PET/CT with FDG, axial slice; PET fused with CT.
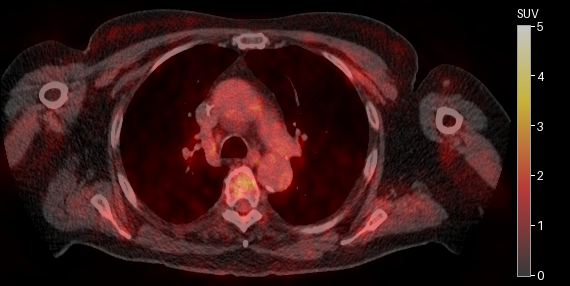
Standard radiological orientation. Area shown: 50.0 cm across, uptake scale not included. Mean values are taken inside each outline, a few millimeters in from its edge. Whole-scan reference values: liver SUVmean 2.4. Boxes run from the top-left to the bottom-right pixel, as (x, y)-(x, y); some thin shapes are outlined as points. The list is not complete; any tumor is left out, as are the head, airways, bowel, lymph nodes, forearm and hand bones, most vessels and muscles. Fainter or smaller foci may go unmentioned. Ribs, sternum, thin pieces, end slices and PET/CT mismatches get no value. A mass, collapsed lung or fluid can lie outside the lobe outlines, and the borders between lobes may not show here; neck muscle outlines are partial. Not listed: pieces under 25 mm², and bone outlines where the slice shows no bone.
Thoracic level.
Lower lobe of the left lung, (269, 170)-(353, 223), mean SUV 0.6, well below the liver. Lower lobe of the right lung at outline (223, 175) (219, 195) (205, 211) (190, 220) (167, 218). Upper lobe of the left lung, (246, 47)-(367, 177), mean SUV 0.4, well below the liver. The upper lobe of the right lung is at (121, 45)-(236, 218), mean SUV 0.5, well below the liver. Aorta, (214, 79)-(259, 120) and (257, 153)-(293, 191), mean SUV 1.6, below the liver. Pulmonary artery: (264, 119)-(293, 155). Left paraspinal muscles, (251, 222)-(283, 246), mean SUV 0.6. The right paraspinal muscles are at (201, 222)-(237, 244), mean SUV 0.7. Left humerus, (436, 107)-(462, 133), mean SUV 0.6. Right humerus, (39, 81)-(67, 108), mean SUV 0.6. Left scapula, outline (378, 209) (382, 210) (386, 216) (375, 228) (362, 232) (347, 243) (342, 243) (342, 241) (358, 233), mean SUV 1.5. The right scapula is at outline (97, 194) (105, 198) (114, 221) (129, 237) (121, 234) (92, 203) (92, 198), mean SUV 0.9. Sternum: (234, 33)-(267, 48). Vertebra (226, 167)-(259, 206) and (223, 210)-(260, 231): mean SUV 2.0. Right ribs at (151, 44)-(188, 71) and (112, 116)-(122, 147) and (118, 175)-(137, 208). The left ribs are at (324, 53)-(351, 78) and (366, 105)-(377, 129) and (365, 152)-(376, 183) and (303, 218)-(339, 232).